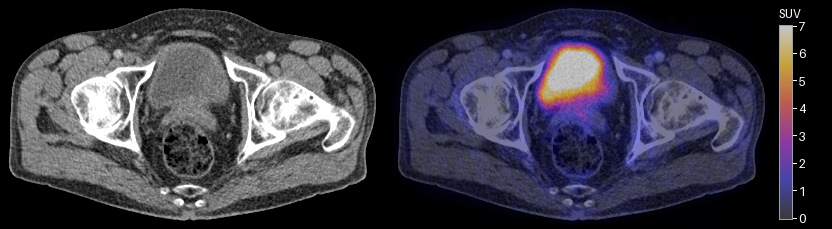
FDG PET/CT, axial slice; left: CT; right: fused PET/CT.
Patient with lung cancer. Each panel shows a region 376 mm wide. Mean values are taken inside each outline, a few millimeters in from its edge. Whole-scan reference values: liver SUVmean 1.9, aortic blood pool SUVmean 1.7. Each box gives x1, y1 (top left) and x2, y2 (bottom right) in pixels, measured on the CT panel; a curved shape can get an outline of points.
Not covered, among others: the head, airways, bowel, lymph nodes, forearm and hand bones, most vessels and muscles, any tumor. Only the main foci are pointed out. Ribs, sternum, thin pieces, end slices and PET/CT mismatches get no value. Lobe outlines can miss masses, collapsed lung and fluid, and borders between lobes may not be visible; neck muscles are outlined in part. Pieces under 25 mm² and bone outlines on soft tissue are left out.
Pelvic level.
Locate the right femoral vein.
At x1=122 y1=51 x2=134 y2=62.
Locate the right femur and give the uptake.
At x1=71 y1=76 x2=121 y2=129; SUVmean 0.4.
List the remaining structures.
Left femur: x1=260 y1=79 x2=354 y2=150; SUVmean 0.4
Left gluteus maximus: x1=215 y1=151 x2=354 y2=202; SUVmean 0.4
Right gluteus maximus: x1=24 y1=140 x2=161 y2=202; SUVmean 0.3
Sacrum: x1=173 y1=185 x2=206 y2=204 and x1=161 y1=188 x2=167 y2=193 and x1=196 y1=199 x2=203 y2=205
Urinary bladder: x1=148 y1=43 x2=228 y2=107; peak above SUV 7, the top of the scale
Right hip bone around the acetabulum: outline 152,62 155,62 154,68 138,86 132,112 132,130 138,152 88,133 85,125 112,122 124,102 124,92 119,93 104,77 116,68 144,66; SUVmean 0.7
Right gluteus minimus: outline 51,96 54,97 58,113 77,128 80,135 65,132 48,121 45,103
Left iliopsoas: x1=281 y1=56 x2=323 y2=90; SUVmean 0.4
Right iliopsoas: x1=76 y1=46 x2=109 y2=68; SUVmean 0.6
Left hip bone around the acetabulum: outline 224,56 269,77 269,85 264,85 255,97 254,110 258,116 260,112 268,123 283,129 284,133 280,141 258,148 241,161 238,156 248,135 247,100 241,85 228,75; SUVmean 0.8
Left femoral artery: x1=265 y1=51 x2=275 y2=61
Right femoral artery: x1=113 y1=49 x2=121 y2=58
Right gluteus medius: x1=18 y1=83 x2=52 y2=139; SUVmean 0.5
Left femoral vein: x1=255 y1=54 x2=266 y2=65
On PET there is increased uptake at x1=150 y1=47 x2=212 y2=103, in or next to the urinary bladder (peak above SUV 7, the top of the scale).